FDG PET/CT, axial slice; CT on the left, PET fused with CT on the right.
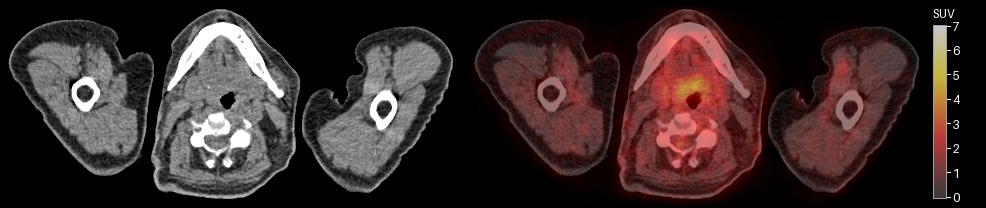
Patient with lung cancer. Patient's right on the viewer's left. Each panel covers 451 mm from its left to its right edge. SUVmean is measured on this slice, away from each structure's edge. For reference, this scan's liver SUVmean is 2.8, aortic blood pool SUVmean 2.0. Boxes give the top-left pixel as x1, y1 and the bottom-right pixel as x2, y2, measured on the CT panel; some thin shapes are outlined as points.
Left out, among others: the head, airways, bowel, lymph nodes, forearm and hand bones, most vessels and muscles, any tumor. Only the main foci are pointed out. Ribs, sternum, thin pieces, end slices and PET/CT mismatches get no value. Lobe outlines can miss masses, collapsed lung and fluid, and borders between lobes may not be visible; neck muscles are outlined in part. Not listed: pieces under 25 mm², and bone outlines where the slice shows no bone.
Level of the upper cervical spine.
Left humerus, x1=370 y1=90 x2=396 y2=130, SUVmean about 0.7. Right humerus x1=72 y1=77 x2=99 y2=111: SUVmean about 0.8. Cervical vertebrae (parts of two levels) at x1=209 y1=114 x2=223 y2=121 and x1=244 y1=120 x2=251 y2=127 and outline 206,120 212,133 206,133 201,139 213,151 220,151 218,153 207,150 203,145 193,145 190,141 195,132 202,130 201,127 195,127 193,122 200,125 and x1=221 y1=122 x2=229 y2=133 and x1=232 y1=131 x2=249 y2=139 and x1=230 y1=137 x2=249 y2=148 and x1=222 y1=157 x2=231 y2=165 and x1=207 y1=160 x2=214 y2=167.
There is a focus of increased uptake at the level of the upper neck, near the midline, in front of the spine (peak SUV 4.6 in this picture), at x1=212 y1=79 x2=234 y2=94.